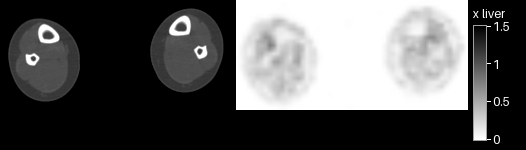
PET/CT with FDG, transverse slice (bone window); left: CT; right: PET, darker meaning more uptake.
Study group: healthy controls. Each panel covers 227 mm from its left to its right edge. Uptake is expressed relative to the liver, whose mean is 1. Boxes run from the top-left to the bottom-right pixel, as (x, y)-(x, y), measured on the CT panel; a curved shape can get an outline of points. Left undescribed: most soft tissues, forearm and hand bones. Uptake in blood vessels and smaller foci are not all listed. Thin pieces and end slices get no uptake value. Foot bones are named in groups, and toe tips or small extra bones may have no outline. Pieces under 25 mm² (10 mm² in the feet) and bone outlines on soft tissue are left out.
Lower legs.
| Structure | Location | Uptake |
|---|---|---|
| left fibula | (194, 45)-(207, 59) | - |
| right fibula | (25, 52)-(39, 66) | - |
| left tibia | (169, 15)-(191, 36) | about 0.1 x liver |
| right tibia | (37, 23)-(59, 44) | about 0.1 x liver |